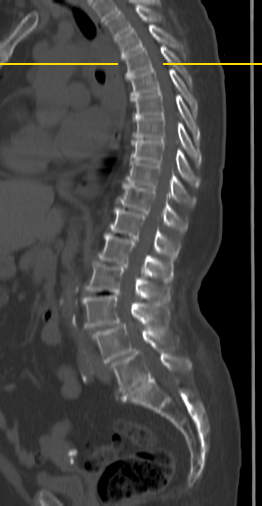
The yellow line on this side view shows where the following axial slice lies.
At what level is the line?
The slice is at T5.
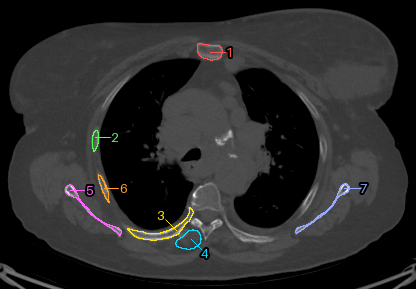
CT, axial slice, bone window.
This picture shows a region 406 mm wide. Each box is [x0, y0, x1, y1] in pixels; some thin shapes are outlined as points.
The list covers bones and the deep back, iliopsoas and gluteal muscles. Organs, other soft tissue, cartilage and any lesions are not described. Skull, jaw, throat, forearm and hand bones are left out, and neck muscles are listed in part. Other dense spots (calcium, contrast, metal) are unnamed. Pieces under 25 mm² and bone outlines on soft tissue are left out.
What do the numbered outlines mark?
1: sternum
2: right rib 4
3: right rib 6
4: right paraspinal muscles
5: right scapula
6: right rib 5
7: left scapula
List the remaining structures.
T5: [192, 182, 221, 211] and [191, 220, 221, 238]
Part of T6: [211, 219, 219, 224]
Left rib 3: [299, 93, 319, 119]
Left rib 4: [320, 138, 326, 161]
Left rib 5: [298, 187, 316, 217]
Left rib 6: outline 222,213 227,221 239,231 255,236 272,237 273,239 263,242 242,240 234,234 224,221
Right rib 3: [101, 80, 125, 110]
Left paraspinal muscles: [210, 230, 239, 250]